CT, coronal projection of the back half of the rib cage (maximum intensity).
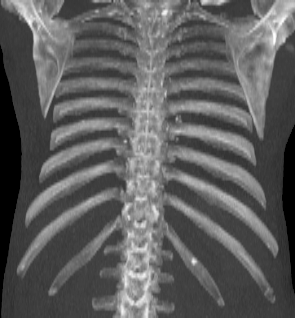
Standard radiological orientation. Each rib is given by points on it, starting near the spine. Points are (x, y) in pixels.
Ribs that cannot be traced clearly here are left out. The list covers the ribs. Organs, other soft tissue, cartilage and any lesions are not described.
Right 1st rib: (128, 4) (108, 8)
Left 1st rib: (186, 10)
Right 2nd rib: (125, 19) (84, 17)
Left 2nd rib: (184, 19) (225, 21)
Right 3rd rib: (124, 34) (104, 27) (83, 28)
Left 3rd rib: (182, 32) (203, 30) (223, 35)
Right 4th rib: (123, 48) (103, 44) (82, 45)
Left 4th rib: (181, 49) (203, 47) (223, 48)
Right 5th rib: (122, 66) (102, 63) (81, 65)
Left 5th rib: (180, 66) (202, 63) (222, 67)
Right 6th rib: (121, 84) (100, 83) (79, 85)
Left 6th rib: (179, 84) (200, 84) (221, 87)
Right 7th rib: (120, 104) (99, 103) (78, 106)
Left 7th rib: (178, 107) (199, 107) (220, 111)
Right 8th rib: (119, 125) (99, 123) (78, 129)
Left 8th rib: (178, 128) (198, 131) (219, 139)
Right 9th rib: (118, 143) (97, 146) (75, 154)
Left 9th rib: (176, 152) (196, 157) (216, 167)
Right 10th rib: (116, 166) (94, 172) (73, 183)
Left 10th rib: (173, 173) (194, 183) (214, 194)
Right 11th rib: (114, 193) (92, 201) (71, 215)
Left 11th rib: (172, 200) (192, 214) (212, 229)
Right 12th rib: (112, 226) (90, 251) (68, 270)
Left 12th rib: (170, 234) (189, 260) (208, 281)